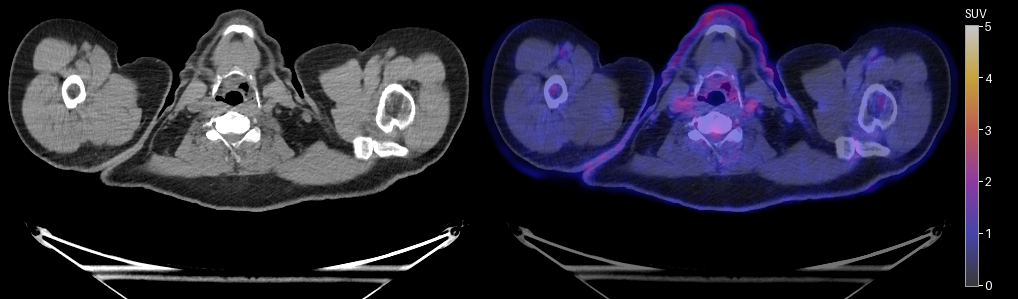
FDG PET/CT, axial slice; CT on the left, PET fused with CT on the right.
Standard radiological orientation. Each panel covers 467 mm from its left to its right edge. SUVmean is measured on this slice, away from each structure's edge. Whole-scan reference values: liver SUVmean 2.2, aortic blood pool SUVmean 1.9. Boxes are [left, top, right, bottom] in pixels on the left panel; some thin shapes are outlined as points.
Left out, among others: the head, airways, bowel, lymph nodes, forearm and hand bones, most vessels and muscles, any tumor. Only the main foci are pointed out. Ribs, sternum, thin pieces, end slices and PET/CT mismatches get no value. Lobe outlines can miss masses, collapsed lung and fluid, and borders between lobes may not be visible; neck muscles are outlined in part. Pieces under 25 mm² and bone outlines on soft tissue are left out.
Middle of the neck.
Left paraspinal muscles (part) [242, 146, 264, 166]: mean SUV 1.2. The right paraspinal muscles (part) are at [208, 154, 218, 162]. The left clavicle is at [354, 138, 372, 157], mean SUV 0.7. The left humerus is at [376, 84, 414, 134], mean SUV 0.9. The right humerus is at [62, 74, 84, 107], mean SUV 1.1. Left scapula, [373, 137, 406, 155], mean SUV 0.7. The cervical vertebrae (parts of two levels) are at [205, 112, 247, 145] and [246, 129, 259, 136] and [244, 137, 258, 140], mean SUV 1.4.